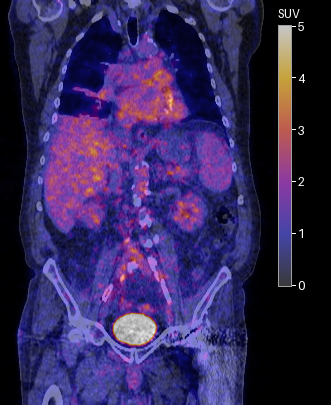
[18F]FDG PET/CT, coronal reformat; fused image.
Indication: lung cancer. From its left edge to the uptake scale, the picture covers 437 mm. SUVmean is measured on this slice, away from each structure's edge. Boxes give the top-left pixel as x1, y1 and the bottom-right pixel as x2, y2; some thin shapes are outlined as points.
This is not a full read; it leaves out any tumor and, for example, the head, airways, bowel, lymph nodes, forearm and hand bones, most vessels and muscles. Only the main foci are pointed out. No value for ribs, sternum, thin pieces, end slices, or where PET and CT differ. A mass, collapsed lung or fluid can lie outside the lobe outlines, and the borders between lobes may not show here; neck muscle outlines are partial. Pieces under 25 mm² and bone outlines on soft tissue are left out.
The plane lies in the middle of the trunk.
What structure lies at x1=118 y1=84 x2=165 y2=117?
Left atrium, SUVmean 2.2.
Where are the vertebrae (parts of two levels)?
At x1=125 y1=0 x2=138 y2=6 and x1=147 y1=240 x2=150 y2=245 and x1=129 y1=264 x2=131 y2=267.
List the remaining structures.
Right iliac vein: x1=115 y1=253 x2=128 y2=276 and x1=100 y1=302 x2=108 y2=318; SUVmean 1.6
Right kidney: x1=77 y1=202 x2=102 y2=228; SUVmean 2.0
Right ribs: x1=92 y1=13 x2=100 y2=21 and x1=76 y1=34 x2=83 y2=40 and x1=67 y1=51 x2=70 y2=57 and x1=62 y1=66 x2=66 y2=72 and x1=58 y1=82 x2=62 y2=91 and x1=54 y1=97 x2=58 y2=108 and x1=51 y1=112 x2=55 y2=123 and x1=43 y1=131 x2=48 y2=141 and x1=40 y1=156 x2=43 y2=164 and x1=38 y1=176 x2=41 y2=183 and x1=37 y1=201 x2=41 y2=209
Aorta: x1=133 y1=159 x2=149 y2=201 and x1=137 y1=41 x2=156 y2=55; SUVmean 1.8
Right femur: x1=42 y1=382 x2=61 y2=404 and x1=68 y1=328 x2=83 y2=342; SUVmean 0.6
Right gluteus medius: x1=34 y1=291 x2=47 y2=323; SUVmean 0.7
Left humerus: x1=207 y1=0 x2=232 y2=10; SUVmean 0.6
Right clavicle: x1=80 y1=0 x2=89 y2=5
Right upper lobe: x1=62 y1=19 x2=119 y2=93; SUVmean 0.6
Pancreas: x1=171 y1=167 x2=190 y2=179; SUVmean 2.0
Right iliopsoas: outline 103,247 108,247 112,251 114,257 113,265 107,284 100,294 100,301 94,318 84,318 80,307 68,291 62,277 65,277 79,291 90,294 96,266 and x1=63 y1=345 x2=76 y2=365; SUVmean 1.0
Right humerus: x1=32 y1=0 x2=61 y2=21; SUVmean 0.6
Left kidney: x1=173 y1=193 x2=207 y2=231; SUVmean 1.9
Liver: x1=43 y1=120 x2=125 y2=231; SUVmean 2.1
Right gluteus minimus: x1=46 y1=281 x2=61 y2=320; SUVmean 0.6
Myocardium: x1=161 y1=90 x2=187 y2=123; SUVmean 2.2
Pulmonary artery: x1=117 y1=58 x2=161 y2=83; SUVmean 1.9
Left iliopsoas: outline 158,223 172,242 176,255 177,280 179,281 179,290 183,298 187,298 205,283 216,270 217,272 212,281 212,286 193,307 191,316 187,321 175,320 166,277 162,271 161,259 159,258 161,231 157,226; SUVmean 1.1
Urinary bladder: x1=114 y1=315 x2=155 y2=342; peak above SUV 5, the top of the scale
Right atrium: x1=121 y1=114 x2=128 y2=119
Left hip bone: outline 172,326 183,326 189,332 193,330 197,334 194,344 170,344 169,346 158,344 139,363 136,363 134,349 145,347 154,341 166,328 171,328 and outline 223,266 226,266 229,270 230,278 215,292 210,305 202,313 201,321 192,327 196,307 212,286; SUVmean 1.0
Left external iliac vein: x1=164 y1=307 x2=172 y2=323
Left ventricle: x1=159 y1=96 x2=175 y2=117; SUVmean 2.7
Left upper lobe: x1=155 y1=11 x2=220 y2=117; SUVmean 0.5
Right ilium, acetabulum and pubic bone: outline 49,259 52,259 57,275 77,307 80,318 99,322 106,335 111,337 115,343 131,349 132,359 130,363 121,357 108,342 103,342 102,344 88,342 81,330 72,325 68,318 67,307 62,298 53,283 43,273 43,266; SUVmean 1.0
Left lower lobe: x1=202 y1=116 x2=223 y2=126
Right iliac artery: x1=103 y1=285 x2=111 y2=299
Stomach: x1=156 y1=131 x2=189 y2=162; SUVmean 1.2
Left iliac artery: outline 147,257 153,257 161,270 161,276 170,298 170,305 168,305 162,290 161,281 154,275; SUVmean 1.8
Left gluteus medius: x1=221 y1=285 x2=231 y2=323; SUVmean 0.8
Spleen: x1=195 y1=131 x2=231 y2=192; SUVmean 1.6
Right middle lobe: x1=59 y1=92 x2=94 y2=115 and x1=90 y1=103 x2=108 y2=117; SUVmean 0.6
Left ribs: x1=166 y1=6 x2=177 y2=12 and x1=185 y1=19 x2=194 y2=23 and x1=198 y1=34 x2=204 y2=40 and x1=205 y1=49 x2=208 y2=55 and x1=206 y1=64 x2=212 y2=70 and x1=211 y1=79 x2=214 y2=87 and x1=215 y1=96 x2=219 y2=106 and x1=222 y1=116 x2=227 y2=126 and x1=229 y1=139 x2=233 y2=147 and x1=232 y1=163 x2=235 y2=171 and x1=238 y1=195 x2=241 y2=203
Left iliac vein: x1=133 y1=249 x2=151 y2=276; SUVmean 1.9
Left adrenal gland: x1=156 y1=167 x2=167 y2=181
Left gluteus minimus: x1=209 y1=291 x2=222 y2=325; SUVmean 0.7
Right scapula: x1=68 y1=0 x2=74 y2=6
Inferior vena cava: x1=109 y1=161 x2=121 y2=190 and x1=118 y1=116 x2=134 y2=126
A focus of increased uptake lies in the chest, right of the midline, at x1=100 y1=92 x2=104 y2=96; peak SUV 3.2 in this picture. Focal uptake in the chest, left of the midline, at x1=166 y1=75 x2=169 y2=78: peak SUV 3.1 in this picture.